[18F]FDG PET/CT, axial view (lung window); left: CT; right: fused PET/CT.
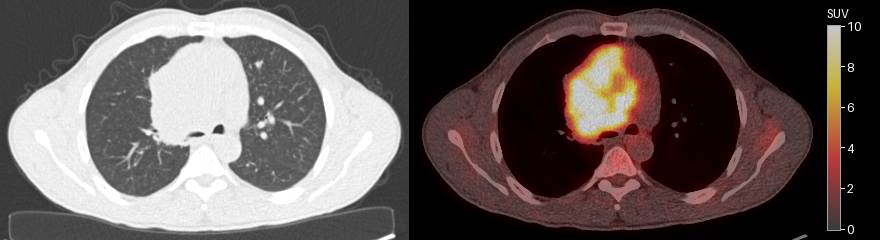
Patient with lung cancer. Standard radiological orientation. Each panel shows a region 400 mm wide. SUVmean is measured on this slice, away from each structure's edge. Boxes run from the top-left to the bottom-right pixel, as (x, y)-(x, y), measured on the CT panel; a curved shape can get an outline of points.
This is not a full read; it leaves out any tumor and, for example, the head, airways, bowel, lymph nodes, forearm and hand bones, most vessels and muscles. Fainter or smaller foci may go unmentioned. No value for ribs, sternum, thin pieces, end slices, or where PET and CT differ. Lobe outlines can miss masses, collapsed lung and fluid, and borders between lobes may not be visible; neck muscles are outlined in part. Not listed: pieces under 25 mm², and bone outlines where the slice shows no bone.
Thoracic level.
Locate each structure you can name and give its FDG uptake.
Anatomy and uptake:
Left lower lobe: (230, 143)-(307, 191); SUVmean 0.6
Right lower lobe: (143, 165)-(184, 196)
Left upper lobe: (223, 35)-(326, 171); SUVmean 0.4
Right upper lobe: (85, 35)-(202, 196); SUVmean 0.4
Aorta: (216, 135)-(241, 160) and (214, 51)-(233, 78); SUVmean 1.6
Pulmonary artery: (225, 88)-(244, 120)
Left deep back muscles: (210, 191)-(250, 216); SUVmean 0.9
Right deep back muscles: (162, 192)-(199, 219); SUVmean 1.0
Left scapula: outline (368, 132) (371, 135) (370, 142) (350, 160) (343, 175) (309, 199) (314, 192) (333, 181) (341, 173) (345, 161)
Right scapula: outline (38, 130) (47, 136) (55, 157) (80, 181) (92, 187) (94, 194) (62, 169) (50, 151) (37, 140) (35, 133)
Sternum: (188, 22)-(215, 35)
Vertebrae (parts of two levels): (186, 147)-(222, 176) and (187, 180)-(196, 185) and (186, 182)-(226, 199); SUVmean 2.6
Right ribs: (117, 35)-(141, 53) and (80, 83)-(90, 111) and (79, 134)-(88, 162) and (168, 172)-(187, 190) and (94, 178)-(127, 204)
Left ribs: (265, 31)-(304, 59) and (323, 91)-(333, 125) and (314, 149)-(327, 176) and (224, 172)-(231, 179) and (270, 189)-(299, 202)
An area of increased uptake lies in the chest, right of the midline, next to the right upper lobe, covering (152, 43)-(229, 142); peak above SUV 10, the top of the scale.